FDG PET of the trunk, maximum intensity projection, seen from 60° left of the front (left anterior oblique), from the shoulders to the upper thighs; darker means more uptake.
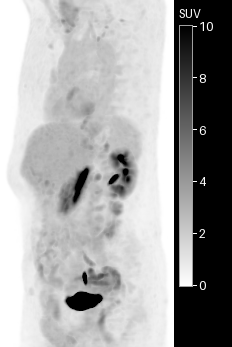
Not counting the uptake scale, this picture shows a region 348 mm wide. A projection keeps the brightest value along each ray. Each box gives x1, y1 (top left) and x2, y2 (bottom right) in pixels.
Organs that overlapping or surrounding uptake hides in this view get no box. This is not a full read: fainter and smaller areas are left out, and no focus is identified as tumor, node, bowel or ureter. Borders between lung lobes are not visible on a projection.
| Structure | Location | Uptake |
|---|---|---|
| spleen | x1=94 y1=113 x2=141 y2=170 | projected value about SUV 2.3 |
| liver | x1=18 y1=118 x2=99 y2=202 | projected value about SUV 2.8 |
| left kidney | x1=103 y1=145 x2=138 y2=199 | peak above SUV 10, the top of the scale |
| right kidney | x1=52 y1=166 x2=92 y2=221 | peak above SUV 10, the top of the scale |
| urinary bladder | x1=62 y1=288 x2=104 y2=310 | peak above SUV 10, the top of the scale |
There is a focus of increased uptake in the chest, near the midline (peak SUV 4.2 in this picture), at x1=59 y1=0 x2=79 y2=27.
Further areas of uptake project over the abdomen or pelvis at x1=87 y1=266 x2=121 y2=289, x1=111 y1=203 x2=121 y2=215, x1=97 y1=311 x2=106 y2=326, x1=103 y1=224 x2=114 y2=236, x1=82 y1=270 x2=87 y2=286 and x1=83 y1=255 x2=93 y2=266; highest among them: peak above SUV 10, the top of the scale.